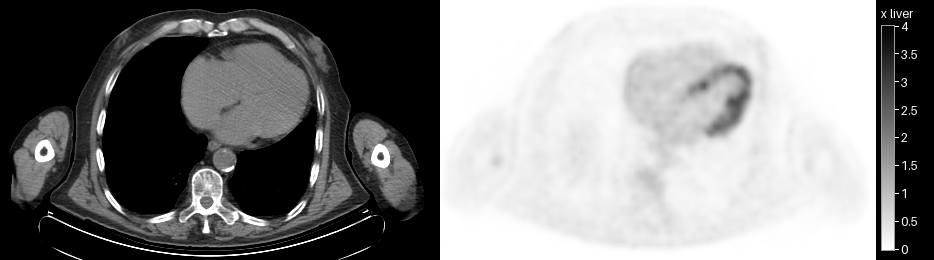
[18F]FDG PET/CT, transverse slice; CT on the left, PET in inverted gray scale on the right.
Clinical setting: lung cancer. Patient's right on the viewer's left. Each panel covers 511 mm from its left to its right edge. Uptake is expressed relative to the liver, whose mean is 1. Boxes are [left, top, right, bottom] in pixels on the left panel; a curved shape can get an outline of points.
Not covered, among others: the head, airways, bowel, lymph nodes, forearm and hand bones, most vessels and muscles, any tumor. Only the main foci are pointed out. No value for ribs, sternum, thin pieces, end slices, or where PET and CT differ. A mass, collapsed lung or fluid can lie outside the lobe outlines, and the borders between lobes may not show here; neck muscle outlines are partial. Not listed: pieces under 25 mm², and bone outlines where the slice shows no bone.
Chest.
Structures:
- Left lower lobe: [229, 128, 314, 216]; mean uptake 0.2 times the liver's
- Right lower lobe: [104, 101, 205, 213]; mean uptake 0.2 times the liver's
- Right middle lobe: [109, 37, 206, 108]; mean uptake 0.1 times the liver's
- Left upper lobe: [292, 110, 316, 134]
- Myocardium: outline 286,66 302,73 307,83 308,96 297,123 285,134 268,139 260,133 282,125 298,104 301,87 297,77 292,73 285,73 265,87 247,92 241,99 239,94 249,83 268,71; mean uptake 1.8 times the liver's
- Left atrium: [214, 105, 259, 142]; mean uptake 0.8 times the liver's
- Right atrium: [182, 57, 236, 126]; mean uptake 0.8 times the liver's
- Left ventricle: [242, 74, 300, 132]; mean uptake 1.0 times the liver's
- Right ventricle: [224, 43, 290, 92]; mean uptake 0.7 times the liver's
- Aorta: [212, 149, 236, 171]; mean uptake 0.6 times the liver's
- Inferior vena cava: [189, 118, 198, 126]
- Left deep back muscles: [210, 218, 249, 236]; mean uptake 0.4 times the liver's
- Right deep back muscles: [160, 218, 200, 235]; mean uptake 0.3 times the liver's
- Left humerus: [371, 144, 388, 167]; mean uptake 0.2 times the liver's
- Right humerus: [35, 139, 53, 161]; mean uptake 0.2 times the liver's
- Sternum: [209, 29, 222, 35]
- Vertebrae (parts of two levels): [179, 169, 234, 224] and [203, 220, 208, 232]; mean uptake 0.7 times the liver's
- Right ribs: [106, 72, 118, 94] and [97, 111, 104, 134] and [97, 150, 103, 171] and [105, 191, 123, 214] and [151, 212, 174, 222]
- Left ribs: [317, 90, 323, 114] and [315, 131, 321, 152] and [310, 165, 318, 186] and [285, 202, 304, 220] and [234, 211, 264, 225]